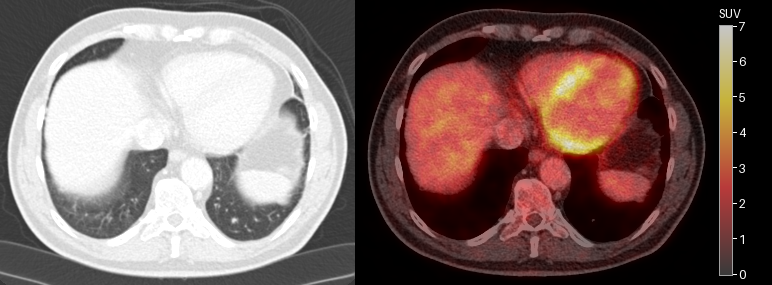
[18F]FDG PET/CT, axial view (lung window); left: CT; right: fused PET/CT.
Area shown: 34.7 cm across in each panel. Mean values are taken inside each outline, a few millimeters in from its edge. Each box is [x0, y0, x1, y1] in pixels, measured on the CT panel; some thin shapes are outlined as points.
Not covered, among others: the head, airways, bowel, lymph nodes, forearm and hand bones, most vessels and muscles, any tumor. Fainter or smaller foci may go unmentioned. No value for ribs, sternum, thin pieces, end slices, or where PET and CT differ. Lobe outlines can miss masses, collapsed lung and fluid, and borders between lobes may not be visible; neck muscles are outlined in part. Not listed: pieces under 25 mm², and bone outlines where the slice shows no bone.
Level of the lung bases and upper abdomen.
On this slice:
- Liver: [45, 63, 143, 187]; SUVmean 2.7
- Left lower lobe: outline 293,97 303,100 309,122 309,159 301,196 288,216 268,235 244,241 230,238 218,229 205,209 213,187 213,171 207,157 229,156 241,150 237,165 241,190 256,202 283,202 295,186 302,166 302,134 295,129 291,119 282,118 279,113 282,105; SUVmean 0.5
- Right lower lobe: outline 42,128 47,169 61,190 72,193 97,194 108,188 118,176 122,160 130,150 166,150 166,164 152,179 143,212 128,229 111,238 93,238 73,229 59,215 45,181 41,156 and [50, 74, 60, 95]; SUVmean 0.5
- Right middle lobe: outline 107,39 124,41 108,59 85,62 59,75 58,71 68,59 93,43
- Left upper lobe: [292, 77, 303, 99]
- Spleen: [242, 170, 288, 199]; SUVmean 2.2
- Myocardium: [184, 60, 275, 150]; SUVmean 3.8
- Left ventricle: [204, 71, 265, 129]; SUVmean 3.0
- Right ventricle: [158, 51, 248, 107]; SUVmean 3.0
- Aorta: [181, 157, 212, 189]; SUVmean 2.2
- Inferior vena cava: [132, 119, 163, 149]; SUVmean 2.0
- Left deep back muscles: [181, 236, 231, 259]; SUVmean 0.7
- Right deep back muscles: [116, 236, 169, 258]; SUVmean 0.7
- Sternum: [174, 31, 189, 40]
- Vertebrae (parts of two levels): [141, 179, 208, 239] and [172, 236, 178, 256]; SUVmean 1.9
- Right ribs: [48, 54, 66, 73] and [38, 107, 43, 129] and [36, 157, 43, 181] and outline 152,210 154,212 152,220 142,224 137,233 123,243 110,244 110,240 139,225 and [52, 211, 75, 236]
- Left ribs: [293, 67, 306, 87] and [309, 108, 315, 130] and [307, 159, 314, 179] and outline 197,210 219,234 232,244 224,246 216,241 197,221 195,217 and [272, 211, 298, 239]